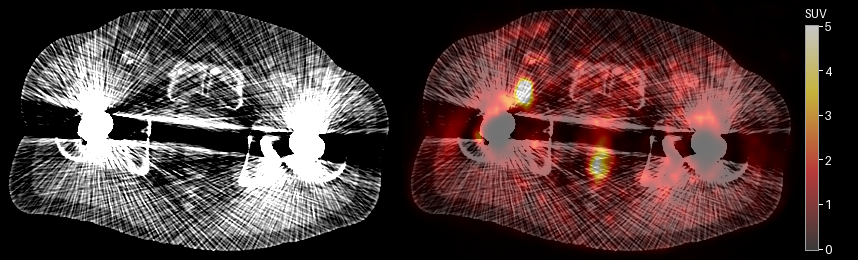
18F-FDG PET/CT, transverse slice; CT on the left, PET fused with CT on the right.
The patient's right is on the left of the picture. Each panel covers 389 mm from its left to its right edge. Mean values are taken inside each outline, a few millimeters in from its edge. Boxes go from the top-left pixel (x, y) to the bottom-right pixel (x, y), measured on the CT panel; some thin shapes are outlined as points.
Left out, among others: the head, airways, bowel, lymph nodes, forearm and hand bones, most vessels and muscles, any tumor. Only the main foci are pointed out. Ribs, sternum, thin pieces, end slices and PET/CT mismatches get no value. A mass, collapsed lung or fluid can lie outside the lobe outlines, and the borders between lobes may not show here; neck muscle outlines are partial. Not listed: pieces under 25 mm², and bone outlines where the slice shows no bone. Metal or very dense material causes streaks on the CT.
The slice passes through the pelvis.
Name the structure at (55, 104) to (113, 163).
Right femur, SUVmean 0.4.
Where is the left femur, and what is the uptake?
At (284, 124) to (344, 184) and (258, 125) to (281, 163); SUVmean 0.3.
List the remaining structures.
Right gluteus maximus: (46, 169) to (168, 228); SUVmean 0.8
Left hip bone: (238, 152) to (289, 188) and (229, 78) to (242, 107); SUVmean 1.2
Right femoral artery: (123, 51) to (134, 62)
Left gluteus maximus: (204, 197) to (316, 234); SUVmean 0.8
Right hip bone: (103, 126) to (152, 174); SUVmean 1.1
Right pubic bone near the pubic tubercle: (169, 68) to (202, 91)
There is also increased uptake at (114, 80) to (129, 103) and (190, 154) to (202, 174) (brightest of these: peak above SUV 5, the top of the scale), outside the named organs.